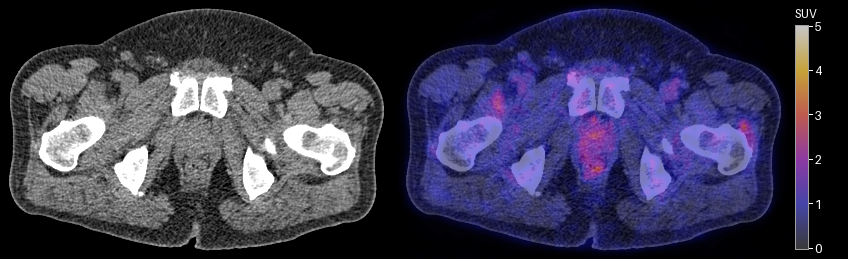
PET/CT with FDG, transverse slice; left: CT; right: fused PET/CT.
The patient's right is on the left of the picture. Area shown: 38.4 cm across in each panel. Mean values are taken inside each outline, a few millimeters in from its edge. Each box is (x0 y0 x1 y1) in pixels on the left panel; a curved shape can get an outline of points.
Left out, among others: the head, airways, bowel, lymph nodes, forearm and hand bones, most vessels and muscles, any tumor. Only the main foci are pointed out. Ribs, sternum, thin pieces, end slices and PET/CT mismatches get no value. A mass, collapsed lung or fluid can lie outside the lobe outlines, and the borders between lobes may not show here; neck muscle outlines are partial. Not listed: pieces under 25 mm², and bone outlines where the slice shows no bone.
Pelvic level.
Structures:
- Right femoral artery: (112 70 121 80)
- Left femoral vein: (262 81 278 97)
- Right femoral vein: (122 73 137 86)
- Left gluteus maximus: (222 176 355 231); SUVmean 0.6
- Right gluteus maximus: (29 170 169 226); SUVmean 0.6
- Left iliopsoas: (287 91 318 120); SUVmean 0.9
- Right iliopsoas: (79 81 108 109); SUVmean 1.2
- Left ischium: (242 148 274 200); SUVmean 1.1
- Left pubic bone: (201 76 231 118); SUVmean 1.2
- Right ischium: (115 147 146 195); SUVmean 1.0
- Right pubic bone: (170 73 197 117); SUVmean 1.3
- Left femur: (281 123 354 174); SUVmean 0.9
- Right femur: (39 116 106 171); SUVmean 0.9